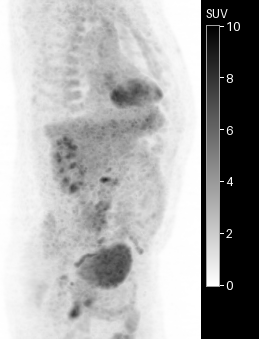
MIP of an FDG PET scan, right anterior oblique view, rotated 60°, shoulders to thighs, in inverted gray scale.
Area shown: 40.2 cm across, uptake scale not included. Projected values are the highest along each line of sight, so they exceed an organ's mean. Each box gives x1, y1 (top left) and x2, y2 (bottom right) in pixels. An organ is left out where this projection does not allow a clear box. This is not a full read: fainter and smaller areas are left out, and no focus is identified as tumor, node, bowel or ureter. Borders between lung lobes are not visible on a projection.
From top to bottom:
- Heart: x1=89 y1=68 x2=165 y2=114; peak SUV 8.0 in this picture
- Liver: x1=42 y1=104 x2=165 y2=192; projected value about SUV 3.6
- Right kidney: x1=48 y1=131 x2=94 y2=201; peak SUV 7.2 in this picture
- Urinary bladder: x1=74 y1=244 x2=133 y2=291; peak SUV 7.7 in this picture
A focus of increased uptake lies over the aorta, at x1=99 y1=176 x2=112 y2=183; peak SUV 8.7 in this picture. There is a focus of increased uptake over the aorta (peak SUV 5.5 in this picture), at x1=112 y1=178 x2=118 y2=185.
Further areas of uptake project over the abdomen or pelvis at x1=91 y1=200 x2=109 y2=231, x1=68 y1=301 x2=80 y2=318, x1=83 y1=298 x2=93 y2=306 and x1=96 y1=238 x2=104 y2=244; brightest of these: peak SUV 7.6 in this picture.